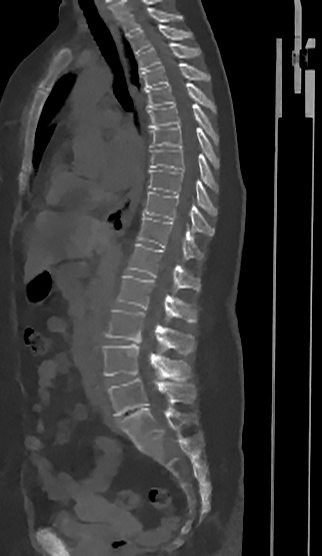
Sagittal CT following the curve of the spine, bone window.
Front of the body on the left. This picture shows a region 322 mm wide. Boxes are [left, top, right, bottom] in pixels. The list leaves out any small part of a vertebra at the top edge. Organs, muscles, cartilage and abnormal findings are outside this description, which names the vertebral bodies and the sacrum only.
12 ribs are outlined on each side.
Numbering runs down from C1 and counts 12 vertebrae as thoracic, with or without ribs. That leaves four lumbar vertebrae above the sacrum. Such a spine can be numbered in other ways too.
C7: [112, 0, 128, 15] (only partly shown). T1: [121, 14, 136, 30]. T2 at [131, 32, 146, 49]. T3: [139, 49, 158, 67]. T4: [144, 66, 166, 85]. T5: [149, 85, 173, 105]. T6 at [150, 106, 180, 124]. T7: [153, 126, 180, 145]. T8 at [152, 148, 182, 167]. T9: [150, 168, 182, 191]. T10: [145, 190, 178, 216]. T11: [140, 216, 171, 243]. T12: [130, 244, 160, 273]. L1 at [119, 274, 152, 306]. The L2 vertebra is at [108, 310, 143, 339]. L3: [103, 345, 138, 375]. L4: [110, 380, 146, 413]. Sacrum and coccyx: [120, 406, 211, 545].